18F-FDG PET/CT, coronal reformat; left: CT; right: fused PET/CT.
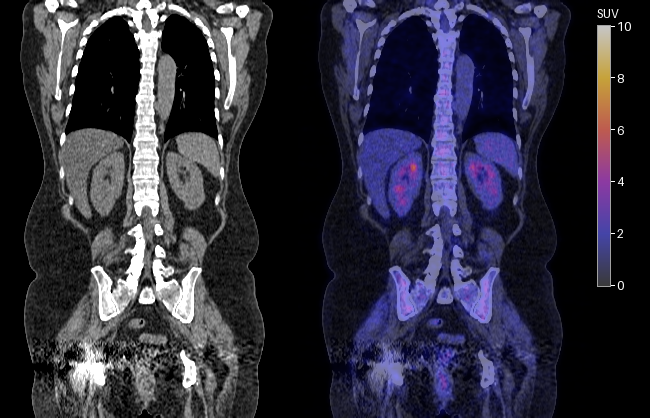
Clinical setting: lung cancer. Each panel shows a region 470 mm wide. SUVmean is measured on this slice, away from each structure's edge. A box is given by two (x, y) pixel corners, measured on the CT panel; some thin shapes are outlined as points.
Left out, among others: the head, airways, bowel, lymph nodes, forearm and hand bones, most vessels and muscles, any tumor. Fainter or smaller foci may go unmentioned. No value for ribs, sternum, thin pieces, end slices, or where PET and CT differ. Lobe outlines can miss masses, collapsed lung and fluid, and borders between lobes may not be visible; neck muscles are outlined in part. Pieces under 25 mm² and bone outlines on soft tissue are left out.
The plane lies in the back part of the trunk.
On this slice:
- Left kidney: (167, 152)-(204, 209); SUVmean about 2.5, above the liver
- Right kidney: (90, 152)-(123, 215); SUVmean about 2.6, above the liver
- Liver: (62, 129)-(122, 216); SUVmean about 1.7
- Left lower lobe: (162, 45)-(216, 140); SUVmean about 0.6, well below the liver
- Right lower lobe: (66, 62)-(138, 141); SUVmean about 0.6, well below the liver
- Left upper lobe: (162, 15)-(209, 57); SUVmean about 0.5, well below the liver
- Right upper lobe: (80, 17)-(137, 65); SUVmean about 0.6, well below the liver
- Spleen: (176, 133)-(218, 175); SUVmean about 2.1, above the liver
- Aorta: (156, 54)-(175, 119); SUVmean about 1.6, similar to the liver
- Left deep back muscles: (151, 0)-(162, 5)
- Right deep back muscles: (123, 0)-(136, 6)
- Left gluteus maximus: (206, 302)-(237, 408); SUVmean about 1.1
- Right gluteus maximus: (57, 300)-(87, 357); SUVmean about 1.4
- Left gluteus medius: (195, 277)-(208, 331); SUVmean about 1.0
- Right gluteus medius: (87, 277)-(98, 340); SUVmean about 1.4
- Left psoas: (160, 180)-(172, 230); SUVmean about 0.9
- Right psoas: (125, 182)-(131, 224)
- Left ilium: (174, 266)-(199, 321); SUVmean about 2.5
- Left ischium: (181, 351)-(195, 387); SUVmean about 1.3
- Right ilium: (91, 266)-(116, 320); SUVmean about 2.4
- Right hip bone: (87, 360)-(105, 383); SUVmean about 1.5
- Sacrum: (156, 279)-(181, 314) and (112, 279)-(136, 312) and (138, 287)-(153, 303); SUVmean about 1.9
- Left clavicle: (217, 4)-(231, 12)
- Right clavicle: (60, 0)-(75, 6)
- Left scapula: outline (221, 26) (231, 26) (232, 28) (230, 53) (234, 58) (235, 66) (233, 95) (227, 108) (225, 108) (224, 103) (230, 83) (228, 43) (220, 29) and (236, 6)-(247, 18); SUVmean about 1.1
- Right scapula: outline (59, 17) (60, 17) (61, 19) (63, 19) (63, 20) (66, 22) (72, 22) (73, 21) (75, 21) (76, 19) (77, 19) (77, 20) (76, 21) (76, 23) (75, 23) (74, 25) (71, 25) (69, 29) (67, 29) (66, 30) (64, 34) (64, 36) (62, 39) (62, 46) (61, 47) (61, 55) (60, 56) (60, 59) (59, 60) (59, 78) (58, 79) (58, 89) (60, 92) (60, 95) (59, 96) (59, 98) (56, 98) (55, 96) (56, 95) (56, 82) (57, 81) (57, 62) (58, 61) (58, 58) (59, 57) (59, 52) (60, 51) (60, 47) (61, 46) (61, 41) (62, 40) (62, 34) (60, 31) (60, 28) (59, 27) (59, 22) (58, 21) (58, 19) and (45, 0)-(58, 12); SUVmean about 0.8
- Vertebrae (parts of 18 levels): (137, 0)-(150, 8) and (158, 4)-(164, 10) and (123, 7)-(142, 20) and (145, 9)-(157, 18) and (134, 19)-(140, 29) and (151, 19)-(157, 27) and (139, 32)-(143, 33) and (139, 32)-(157, 48) and (141, 47)-(156, 61) and (140, 60)-(154, 76) and (140, 75)-(152, 85) and (137, 84)-(152, 98) and (135, 99)-(153, 111) and (135, 112)-(154, 125) and (135, 127)-(157, 140) and (134, 141)-(157, 158) and (132, 161)-(158, 177) and (134, 180)-(157, 200) and (135, 201)-(157, 215) and (127, 223)-(141, 237) and (154, 225)-(162, 233) and (132, 236)-(144, 263) and (155, 246)-(164, 258) and (125, 249)-(130, 252) and (127, 257)-(142, 278) and (152, 259)-(172, 276); SUVmean about 2.2
- Right ribs: (102, 7)-(123, 18) and (90, 21)-(97, 25) and (129, 21)-(133, 25) and (84, 28)-(90, 35) and (134, 32)-(137, 40) and (80, 37)-(86, 46) and (76, 51)-(82, 59) and (71, 66)-(77, 76) and (70, 84)-(73, 95) and (66, 103)-(70, 115) and (60, 133)-(64, 143) and (60, 167)-(62, 177) and (69, 197)-(72, 203)
- Left ribs: (169, 6)-(187, 14) and (160, 17)-(164, 20) and (195, 19)-(202, 27) and (202, 26)-(209, 35) and (158, 30)-(160, 36) and (207, 39)-(212, 48) and (210, 52)-(215, 63) and (214, 69)-(218, 80) and (214, 88)-(218, 98) and (214, 109)-(217, 121) and (218, 135)-(221, 147) and (220, 167)-(223, 177) and (215, 195)-(218, 203)
On PET there is increased uptake at (172, 165)-(176, 168) and (192, 172)-(194, 175), in or next to the left kidney (brightest of these: peak SUV 4.7 in this picture). On PET there is increased uptake at (98, 186)-(104, 190) and (112, 163)-(117, 171), in or next to the right kidney (brightest of these: peak SUV 5.9 in this picture).